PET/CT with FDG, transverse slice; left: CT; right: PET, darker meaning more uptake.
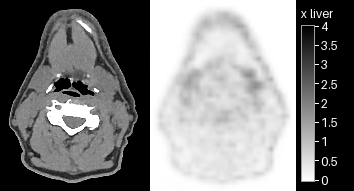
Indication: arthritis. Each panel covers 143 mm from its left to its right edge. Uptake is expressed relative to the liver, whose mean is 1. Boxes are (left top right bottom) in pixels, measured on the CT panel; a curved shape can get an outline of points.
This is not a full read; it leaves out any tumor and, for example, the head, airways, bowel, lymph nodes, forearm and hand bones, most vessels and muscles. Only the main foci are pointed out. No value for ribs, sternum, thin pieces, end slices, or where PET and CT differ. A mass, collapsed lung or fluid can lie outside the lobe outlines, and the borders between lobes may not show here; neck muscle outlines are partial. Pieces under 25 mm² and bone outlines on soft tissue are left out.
The slice passes through the middle of the neck.
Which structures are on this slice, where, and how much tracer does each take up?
Cervical vertebra: (45 101 98 138); mean uptake 0.7 times the liver's
A focus of increased uptake lies in the middle of the neck, left of the midline, in front of the spine, at (94 71 110 91); peak uptake 1.8 times the liver's mean. Focal uptake in the middle of the neck, right of the midline, in front of the spine, at (36 77 40 85): peak uptake 1.5 times the liver's mean.